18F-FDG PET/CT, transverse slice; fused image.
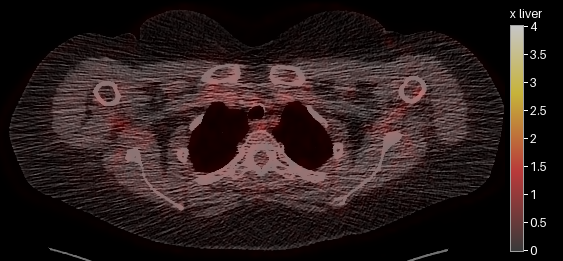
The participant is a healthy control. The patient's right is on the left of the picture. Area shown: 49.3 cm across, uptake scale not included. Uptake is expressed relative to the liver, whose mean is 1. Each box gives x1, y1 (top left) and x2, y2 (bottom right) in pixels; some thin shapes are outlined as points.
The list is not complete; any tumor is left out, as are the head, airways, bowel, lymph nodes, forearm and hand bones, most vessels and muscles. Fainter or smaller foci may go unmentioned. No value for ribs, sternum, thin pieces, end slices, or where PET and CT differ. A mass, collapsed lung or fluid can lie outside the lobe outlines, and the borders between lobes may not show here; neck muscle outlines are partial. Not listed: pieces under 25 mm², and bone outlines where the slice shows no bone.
The slice passes through the thoracic inlet.
Anatomy and uptake:
- Left upper lobe: x1=275 y1=104 x2=330 y2=166; mean uptake 0.2 times the liver's
- Right upper lobe: x1=191 y1=104 x2=247 y2=169; mean uptake 0.2 times the liver's
- Left deep back muscles: x1=264 y1=173 x2=292 y2=197; mean uptake 0.3 times the liver's
- Right deep back muscles: x1=225 y1=173 x2=256 y2=197; mean uptake 0.3 times the liver's
- Left clavicle: x1=270 y1=65 x2=306 y2=85; mean uptake 0.4 times the liver's
- Right clavicle: x1=201 y1=64 x2=239 y2=83; mean uptake 0.4 times the liver's
- Left humerus: x1=398 y1=76 x2=426 y2=103; mean uptake 0.4 times the liver's
- Right humerus: x1=93 y1=81 x2=120 y2=105; mean uptake 0.3 times the liver's
- Left scapula: outline 396,130 401,136 385,152 373,177 351,192 342,204 337,203 336,197 354,189 373,172 380,159 385,134
- Right scapula: outline 133,147 139,150 144,176 148,182 182,208 157,194 145,181 139,166 126,159 128,149
- Vertebrae (parts of two levels): x1=244 y1=130 x2=276 y2=150 and x1=263 y1=152 x2=292 y2=178 and x1=231 y1=153 x2=260 y2=177; mean uptake 0.5 times the liver's
- Right ribs: x1=190 y1=114 x2=203 y2=130 and outline 242,145 244,154 228,174 210,183 203,184 196,180 227,165 238,154 239,147 and x1=177 y1=148 x2=187 y2=161
- Left ribs: x1=308 y1=107 x2=326 y2=126 and x1=333 y1=144 x2=343 y2=158 and outline 278,146 294,163 307,170 324,174 324,178 311,181 294,173 280,159 277,152